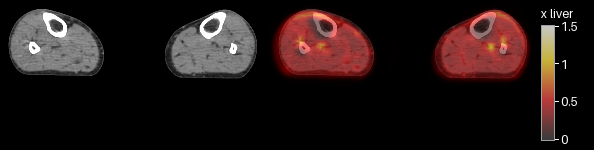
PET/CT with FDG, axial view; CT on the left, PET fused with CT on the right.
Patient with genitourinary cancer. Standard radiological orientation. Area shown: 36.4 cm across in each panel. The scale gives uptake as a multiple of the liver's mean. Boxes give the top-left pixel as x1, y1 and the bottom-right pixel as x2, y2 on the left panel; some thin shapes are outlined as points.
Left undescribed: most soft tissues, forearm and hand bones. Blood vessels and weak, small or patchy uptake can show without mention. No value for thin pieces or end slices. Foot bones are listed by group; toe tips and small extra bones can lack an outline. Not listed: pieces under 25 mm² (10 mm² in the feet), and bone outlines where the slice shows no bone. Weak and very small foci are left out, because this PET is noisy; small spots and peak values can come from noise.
The slice passes through the lower legs.
The left fibula is at x1=229 y1=43 x2=236 y2=53. The right fibula is at x1=29 y1=42 x2=39 y2=53. Left tibia x1=200 y1=12 x2=225 y2=38: mean uptake 0.2 times the liver's. Right tibia x1=43 y1=12 x2=66 y2=37: mean uptake 0.3 times the liver's.